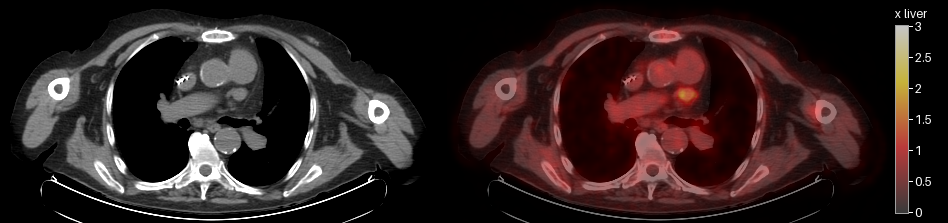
18F-FDG PET/CT, axial view; CT on the left, PET fused with CT on the right.
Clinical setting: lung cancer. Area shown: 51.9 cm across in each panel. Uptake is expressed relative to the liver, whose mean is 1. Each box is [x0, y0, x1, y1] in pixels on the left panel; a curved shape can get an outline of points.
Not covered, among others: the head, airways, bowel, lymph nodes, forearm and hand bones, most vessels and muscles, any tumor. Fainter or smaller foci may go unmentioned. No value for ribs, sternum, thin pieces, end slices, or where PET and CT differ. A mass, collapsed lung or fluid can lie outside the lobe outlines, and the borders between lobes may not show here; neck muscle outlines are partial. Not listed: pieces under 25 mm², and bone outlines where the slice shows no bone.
Thoracic level.
Anatomy and uptake:
- Left lower lobe: [229, 143, 295, 185]; mean uptake 0.3 times the liver's
- Right lower lobe: [121, 124, 192, 181]; mean uptake 0.3 times the liver's
- Left upper lobe: [250, 38, 308, 154]; mean uptake 0.2 times the liver's
- Right upper lobe: [113, 37, 196, 146]; mean uptake 0.2 times the liver's
- Aorta: [200, 59, 225, 86] and [214, 128, 240, 153]; mean uptake 0.8 times the liver's
- Pulmonary artery: [167, 93, 210, 117] and [242, 127, 259, 144]; mean uptake 0.8 times the liver's
- Main pulmonary artery: [228, 49, 253, 82]; mean uptake 0.8 times the liver's
- Left deep back muscles: [208, 185, 235, 199]; mean uptake 0.4 times the liver's
- Right deep back muscles: [174, 183, 199, 197]; mean uptake 0.4 times the liver's
- Left humerus: [368, 100, 388, 123]; mean uptake 0.5 times the liver's
- Right humerus: [48, 78, 69, 99]; mean uptake 0.3 times the liver's
- Left scapula: outline 315,164 320,166 321,172 311,180 300,184 293,191 291,197 284,197 284,193 291,189
- Right scapula: outline 96,160 102,163 109,174 123,188 121,194 116,187 109,184 100,175 94,164
- Sternum: [201, 29, 232, 42]
- Vertebrae (parts of two levels): [201, 139, 215, 153] and [192, 141, 207, 157] and outline 213,153 217,157 217,173 232,187 231,189 216,177 202,181 195,178 176,187 178,182 193,171 196,162 202,163 198,166 198,173 203,177 209,176 215,161 and [201, 183, 208, 198]
- Right ribs: [129, 36, 157, 59] and [107, 87, 112, 112] and [107, 126, 113, 145] and [115, 157, 126, 173] and outline 189,162 191,164 189,172 171,187 157,189 137,187 139,182 166,181 181,172
- Left ribs: [290, 54, 307, 81] and [310, 99, 315, 120] and [304, 130, 312, 147] and [285, 160, 301, 179] and outline 222,163 225,170 234,179 260,193 236,189 220,172 219,167
There is a focus of increased uptake in the chest, left of the midline (peak uptake 1.8 times the liver's mean), at [231, 90, 240, 98]. Focal uptake in the chest, left of the midline, at [243, 92, 248, 97]: peak uptake 1.5 times the liver's mean.